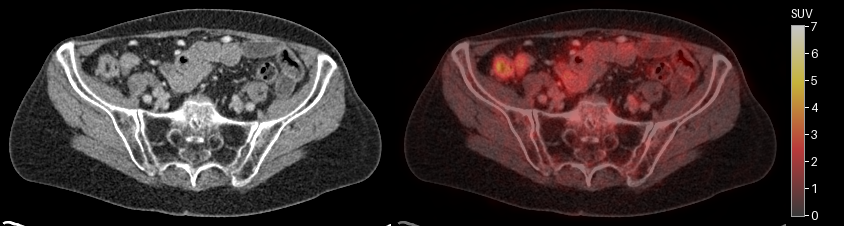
FDG PET/CT, axial view; CT on the left, PET fused with CT on the right.
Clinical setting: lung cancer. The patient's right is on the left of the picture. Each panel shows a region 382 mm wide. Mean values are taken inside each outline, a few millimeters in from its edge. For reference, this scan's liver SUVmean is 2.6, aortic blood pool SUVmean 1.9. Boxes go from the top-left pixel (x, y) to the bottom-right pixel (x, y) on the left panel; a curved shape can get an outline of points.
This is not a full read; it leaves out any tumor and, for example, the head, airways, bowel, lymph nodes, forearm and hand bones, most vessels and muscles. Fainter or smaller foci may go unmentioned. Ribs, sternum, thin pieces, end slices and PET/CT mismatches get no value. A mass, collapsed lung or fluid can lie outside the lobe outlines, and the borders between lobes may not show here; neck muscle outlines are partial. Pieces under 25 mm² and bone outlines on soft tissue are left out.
Pelvis.
Left iliac artery: (246, 102) to (254, 110). The right iliac artery is at (143, 94) to (150, 102). The left iliac vein is at (232, 100) to (244, 111). Right iliac vein: (152, 86) to (164, 97). Left paraspinal muscles, (200, 172) to (222, 188), mean SUV 0.7. Right paraspinal muscles, (160, 168) to (187, 187), mean SUV 0.8. Left gluteus maximus, outline (297, 151) (304, 151) (304, 156) (298, 162) (257, 181) (263, 166), mean SUV 0.7. Right gluteus maximus, outline (72, 134) (84, 135) (125, 155) (148, 181) (140, 181) (78, 150) (69, 142), mean SUV 0.6. Left gluteus medius, outline (332, 83) (338, 83) (342, 95) (341, 116) (335, 127) (279, 156) (268, 158) (286, 129) (323, 104), mean SUV 0.6. Right gluteus medius outline (51, 77) (56, 78) (78, 103) (105, 118) (119, 137) (119, 145) (115, 147) (69, 124) (49, 96): mean SUV 0.7. Right gluteus minimus at (58, 66) to (93, 107). Left iliacus muscle outline (312, 72) (315, 75) (313, 85) (301, 104) (278, 116) (265, 116) (266, 109) (274, 100) (295, 94): mean SUV 0.8. Left psoas muscle, (246, 83) to (267, 102), mean SUV 0.9. Right iliopsoas muscle, (80, 69) to (151, 107), mean SUV 1.0. Left iliac bone outline (319, 54) (328, 55) (336, 65) (321, 97) (281, 129) (258, 170) (247, 182) (232, 184) (232, 175) (237, 174) (234, 172) (245, 161) (257, 125) (288, 114) (311, 93): mean SUV 0.9. Right iliac bone, outline (68, 42) (73, 43) (77, 73) (92, 92) (112, 105) (136, 109) (139, 142) (147, 163) (144, 170) (131, 158) (111, 115) (72, 87) (57, 57) (58, 48), mean SUV 1.0. The sacrum is at (139, 100) to (256, 185), mean SUV 1.0.